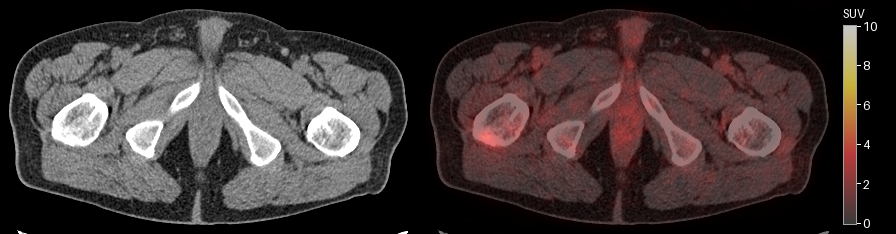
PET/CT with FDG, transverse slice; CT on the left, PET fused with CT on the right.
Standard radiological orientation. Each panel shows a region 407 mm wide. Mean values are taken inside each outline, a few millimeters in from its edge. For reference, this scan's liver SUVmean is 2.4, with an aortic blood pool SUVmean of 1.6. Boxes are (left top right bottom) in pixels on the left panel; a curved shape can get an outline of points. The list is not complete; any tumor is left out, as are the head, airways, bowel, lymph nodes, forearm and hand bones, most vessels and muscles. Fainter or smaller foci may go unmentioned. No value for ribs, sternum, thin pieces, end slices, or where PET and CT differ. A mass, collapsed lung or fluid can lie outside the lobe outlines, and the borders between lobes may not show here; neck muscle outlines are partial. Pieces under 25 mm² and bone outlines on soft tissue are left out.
The slice passes through the pelvis.
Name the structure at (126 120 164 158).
Right ischium, SUVmean about 1.3.
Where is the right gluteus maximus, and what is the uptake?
At (44 148 177 199); SUVmean about 0.7.
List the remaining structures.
Right iliopsoas: (88 77 108 94); SUVmean about 1.2
Right inferior pubic (ischiopubic) ramus: (168 82 199 114); SUVmean about 1.3
Left gluteus maximus: (226 162 367 208); SUVmean about 0.7
Left femur: (308 107 359 157); SUVmean about 0.9
Left iliopsoas: (314 92 328 108)
Left inferior pubic (ischiopubic) ramus and ischium: outline 218,83 233,95 252,125 279,142 279,151 267,164 257,165 251,161 248,140 221,102; SUVmean about 1.3
Right femur: (51 93 107 146); SUVmean about 1.5